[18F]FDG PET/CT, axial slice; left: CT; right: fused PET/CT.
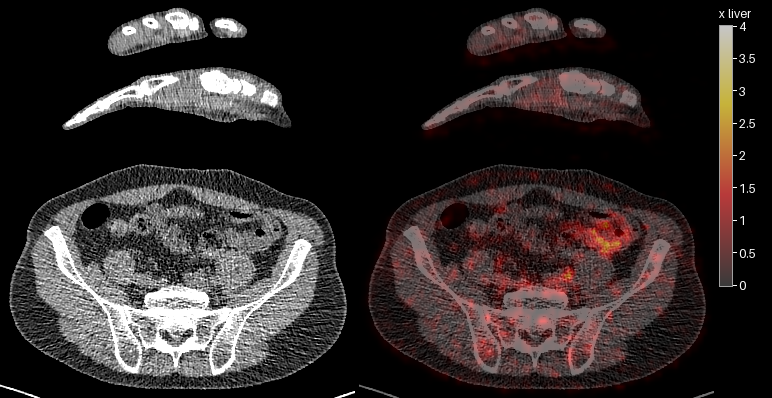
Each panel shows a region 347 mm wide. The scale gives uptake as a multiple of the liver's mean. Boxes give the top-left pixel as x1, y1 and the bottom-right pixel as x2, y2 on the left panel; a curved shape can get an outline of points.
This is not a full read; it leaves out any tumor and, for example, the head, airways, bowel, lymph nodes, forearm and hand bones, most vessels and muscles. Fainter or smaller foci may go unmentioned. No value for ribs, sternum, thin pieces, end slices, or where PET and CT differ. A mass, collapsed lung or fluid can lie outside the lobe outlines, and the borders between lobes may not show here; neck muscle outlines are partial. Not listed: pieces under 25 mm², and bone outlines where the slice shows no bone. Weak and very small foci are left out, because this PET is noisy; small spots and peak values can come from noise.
Pelvis.
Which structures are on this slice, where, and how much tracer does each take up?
Left iliac artery at x1=210 y1=276 x2=219 y2=284. Left iliac vein x1=184 y1=271 x2=211 y2=290: about 0.9 x liver. The right iliac vein is at x1=135 y1=274 x2=151 y2=286. Left paraspinal muscles x1=181 y1=353 x2=206 y2=375: about 0.2 x liver. Right paraspinal muscles x1=143 y1=353 x2=171 y2=373: about 0.3 x liver. Left gluteus maximus, x1=236 y1=348 x2=266 y2=366, about 0.3 x liver. Right gluteus maximus outline 59,319 75,325 105,347 114,361 112,366 101,363 73,343 59,327: about 0.2 x liver. Left gluteus medius outline 309,264 314,267 316,276 311,300 305,309 269,340 248,349 241,346 241,338 253,316 296,284: about 0.2 x liver. Right gluteus medius outline 36,261 51,268 61,281 77,291 102,316 111,333 109,343 96,340 80,324 39,295 33,272: about 0.2 x liver. Right gluteus minimus: x1=44 y1=244 x2=75 y2=287. Left iliopsoas muscle, x1=215 y1=247 x2=289 y2=303, about 0.2 x liver. The right iliopsoas muscle is at x1=70 y1=247 x2=134 y2=301, about 0.3 x liver. Left iliac bone, outline 300,239 311,247 296,280 249,314 235,341 234,360 222,372 212,373 210,347 226,323 229,311 257,301 278,283 293,245, about 0.5 x liver. Right iliac bone, outline 52,227 60,230 72,263 83,280 107,301 125,307 123,313 128,327 140,347 137,372 124,369 116,358 109,318 103,307 91,293 59,269 52,242 44,235, about 0.5 x liver. Sacrum, x1=124 y1=307 x2=229 y2=366, about 0.5 x liver. The vertebra is at x1=146 y1=285 x2=208 y2=304.